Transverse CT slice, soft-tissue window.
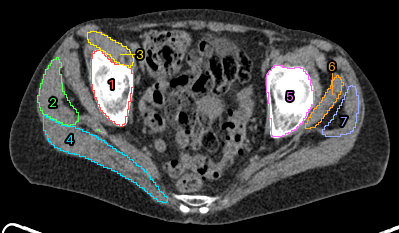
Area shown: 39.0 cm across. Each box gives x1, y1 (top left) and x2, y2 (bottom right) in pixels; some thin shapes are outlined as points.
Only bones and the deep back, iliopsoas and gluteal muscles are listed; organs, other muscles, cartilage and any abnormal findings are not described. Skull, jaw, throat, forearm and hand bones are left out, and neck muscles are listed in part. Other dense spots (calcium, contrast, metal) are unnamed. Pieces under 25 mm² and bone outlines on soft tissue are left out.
Pelvis.
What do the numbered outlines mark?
1: right ilium and acetabulum
2: right gluteus medius
3: right iliopsoas
4: right gluteus maximus
5: left ilium and acetabulum
6: left gluteus minimus
7: left gluteus medius
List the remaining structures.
Sacrum: x1=174 y1=196 x2=214 y2=212
Left femur: x1=286 y1=83 x2=302 y2=102
Left gluteus maximus: outline 351,132 352,145 341,158 297,171 252,195 237,193 239,186 293,152
Right gluteus minimus: outline 70,54 75,55 79,74 101,116 83,107 68,85 63,69
Left iliopsoas: x1=277 y1=46 x2=320 y2=65